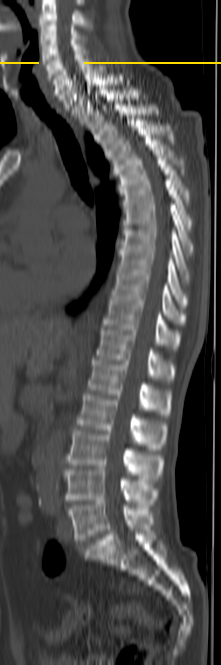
The yellow line on this side view shows where the following axial slice lies.
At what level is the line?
Level: C5.
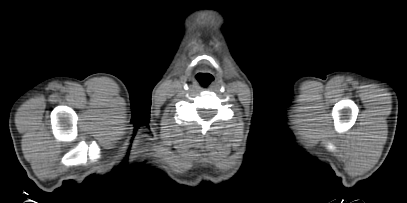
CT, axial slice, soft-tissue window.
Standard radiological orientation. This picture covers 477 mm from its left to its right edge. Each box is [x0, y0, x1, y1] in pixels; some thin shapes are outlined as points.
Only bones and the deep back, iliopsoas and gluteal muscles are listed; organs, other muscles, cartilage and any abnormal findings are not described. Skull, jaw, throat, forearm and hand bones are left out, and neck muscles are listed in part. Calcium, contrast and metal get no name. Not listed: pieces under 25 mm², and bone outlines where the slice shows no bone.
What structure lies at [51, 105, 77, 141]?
Right humerus.
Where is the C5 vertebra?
At [179, 93, 232, 133].
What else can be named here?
Right clavicle: [89, 143, 98, 158]
Left humerus: [332, 99, 357, 132]
Right scapula: [62, 142, 87, 165]